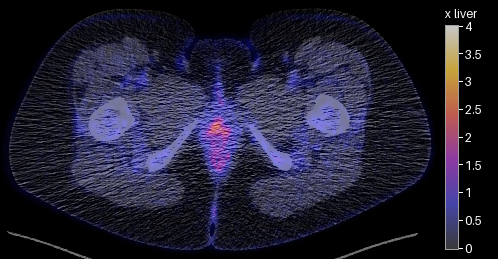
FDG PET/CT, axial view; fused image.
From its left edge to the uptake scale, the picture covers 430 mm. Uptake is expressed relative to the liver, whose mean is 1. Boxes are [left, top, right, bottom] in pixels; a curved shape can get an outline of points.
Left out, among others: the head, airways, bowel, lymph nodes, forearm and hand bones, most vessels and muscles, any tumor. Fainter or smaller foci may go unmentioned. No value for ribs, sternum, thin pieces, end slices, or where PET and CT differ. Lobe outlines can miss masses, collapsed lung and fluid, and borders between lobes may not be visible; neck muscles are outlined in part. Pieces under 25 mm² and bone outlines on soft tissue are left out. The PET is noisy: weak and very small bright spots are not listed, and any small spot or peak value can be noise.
The slice passes through the pelvis.
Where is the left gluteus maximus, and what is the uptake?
At [254, 144, 358, 215]; mean uptake 0.3 times the liver's.
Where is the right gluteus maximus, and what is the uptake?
At [77, 145, 181, 204]; mean uptake 0.2 times the liver's.
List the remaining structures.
Left femur: [306, 94, 349, 135]; mean uptake 0.6 times the liver's
Right inferior pubic (ischiopubic) ramus and ischium: outline 193,122 194,126 173,156 162,167 151,170 146,165 148,155 170,145 183,128; mean uptake 0.7 times the liver's
Left inferior pubic (ischiopubic) ramus and ischium: outline 249,125 254,126 277,151 288,156 291,160 290,167 283,169 272,162 250,131; mean uptake 0.8 times the liver's
Right femur: [87, 97, 134, 141]; mean uptake 0.5 times the liver's
There is also increased uptake at [210, 123, 225, 133] (peak uptake 2.4 times the liver's mean), outside the named organs.